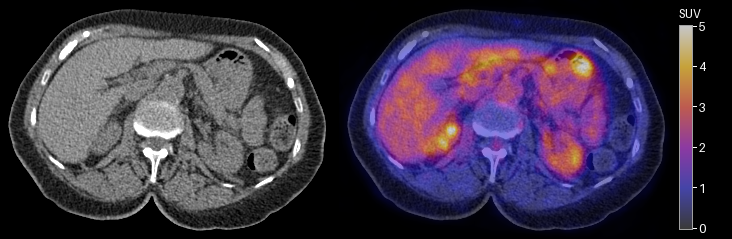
PET/CT with FDG, transverse slice; left: CT; right: fused PET/CT.
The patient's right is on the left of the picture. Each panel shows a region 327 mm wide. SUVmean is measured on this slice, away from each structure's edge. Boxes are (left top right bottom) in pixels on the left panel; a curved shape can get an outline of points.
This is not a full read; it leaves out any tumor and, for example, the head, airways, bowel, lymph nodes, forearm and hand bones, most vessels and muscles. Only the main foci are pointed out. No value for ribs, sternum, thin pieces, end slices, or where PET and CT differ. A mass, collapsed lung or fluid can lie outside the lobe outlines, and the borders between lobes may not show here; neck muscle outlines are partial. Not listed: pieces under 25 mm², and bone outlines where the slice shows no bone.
Abdominal level.
Left adrenal: (195 97 202 105). Left kidney (198 131 244 173): mean SUV 2.9. Right kidney (91 123 121 153): mean SUV 4.1. The liver is at (38 38 211 162), mean SUV 2.4. Pancreas (189 65 222 117) and (149 61 173 73): mean SUV 2.4. Stomach with its contents, (205 48 251 108), mean SUV 2.9; within 1 cm of its outline or inside it: peak above the display maximum of SUV 5. Aorta (158 78 184 100): mean SUV 2.4. IVC, (123 80 150 100), mean SUV 2.2. The left paraspinal muscles are at (160 162 224 208), mean SUV 0.8. The right paraspinal muscles are at (78 158 147 197), mean SUV 0.9. Left psoas muscle: (183 125 193 148). The right psoas muscle is at (123 120 131 140). The vertebra is at (135 125 176 137) and outline 146,148 155,152 164,149 167,152 157,163 154,182 151,181 151,158 146,156 143,151. Right ribs at (41 69 50 82) and (31 108 34 124) and (49 155 62 167). The left ribs are at (295 98 301 110) and (294 138 299 154) and (255 175 273 187).
Increased uptake in or close to the right kidney lies at (100 137 107 147) and (107 126 116 135); brightest of these: peak above the display maximum of SUV 5.